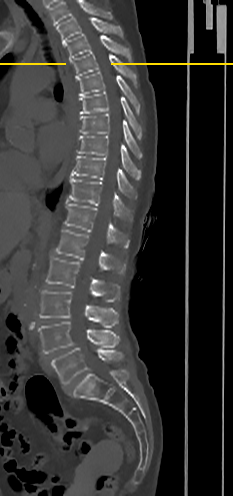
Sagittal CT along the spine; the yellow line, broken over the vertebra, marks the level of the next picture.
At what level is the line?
The line crosses the T5 vertebral body.
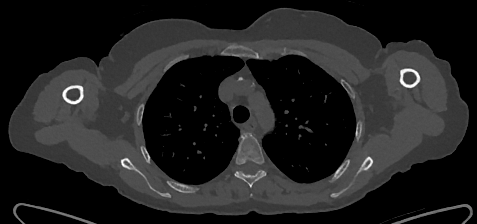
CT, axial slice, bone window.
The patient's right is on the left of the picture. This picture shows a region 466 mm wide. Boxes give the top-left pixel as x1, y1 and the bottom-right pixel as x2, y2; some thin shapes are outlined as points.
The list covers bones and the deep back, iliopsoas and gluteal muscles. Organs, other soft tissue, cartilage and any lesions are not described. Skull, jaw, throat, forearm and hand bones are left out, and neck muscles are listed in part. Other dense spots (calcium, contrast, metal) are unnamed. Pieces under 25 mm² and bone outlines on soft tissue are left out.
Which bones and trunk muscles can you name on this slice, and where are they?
| Structure | Location |
|---|---|
| T5 vertebra | x1=236 y1=135 x2=264 y2=164 and x1=234 y1=172 x2=265 y2=188 |
| left 2nd rib | x1=282 y1=48 x2=304 y2=55 |
| left 3rd rib | x1=341 y1=79 x2=354 y2=98 |
| left 4th rib | x1=356 y1=120 x2=361 y2=139 |
| left 5th rib | x1=330 y1=159 x2=349 y2=181 |
| right 2nd rib | x1=165 y1=54 x2=187 y2=69 |
| right 3rd rib | x1=136 y1=104 x2=143 y2=124 |
| right 4th rib | x1=141 y1=147 x2=149 y2=163 |
| right 5th rib | x1=167 y1=181 x2=197 y2=192 |
| sternum | x1=222 y1=44 x2=258 y2=57 |
| left humerus | x1=400 y1=67 x2=420 y2=86 |
| right humerus | x1=62 y1=84 x2=82 y2=103 |
| left scapula | x1=332 y1=156 x2=373 y2=197 |
| right scapula | x1=120 y1=158 x2=170 y2=197 |
| left deep back muscles | x1=255 y1=179 x2=281 y2=196 |
| right deep back muscles | x1=218 y1=179 x2=247 y2=198 |